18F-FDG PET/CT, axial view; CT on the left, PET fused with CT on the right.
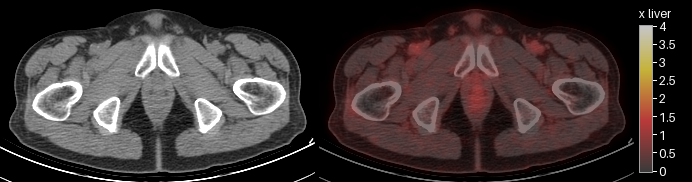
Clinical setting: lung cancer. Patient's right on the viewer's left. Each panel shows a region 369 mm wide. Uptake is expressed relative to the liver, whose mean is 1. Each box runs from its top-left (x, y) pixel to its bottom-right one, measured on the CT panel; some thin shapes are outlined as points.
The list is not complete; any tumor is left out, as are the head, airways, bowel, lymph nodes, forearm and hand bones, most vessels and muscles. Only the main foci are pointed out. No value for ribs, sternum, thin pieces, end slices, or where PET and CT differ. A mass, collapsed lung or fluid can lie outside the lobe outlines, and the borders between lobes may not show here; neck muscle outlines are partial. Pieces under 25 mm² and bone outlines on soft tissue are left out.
Pelvis.
Outlined structures:
Left gluteus maximus: (177, 115) to (285, 156); mean uptake 0.3 times the liver's
Right gluteus maximus: (30, 119) to (140, 157); mean uptake 0.3 times the liver's
Left iliopsoas: (230, 56) to (247, 73)
Right iliopsoas: (67, 57) to (84, 75); mean uptake 0.3 times the liver's
Left ischium: (195, 98) to (221, 132); mean uptake 0.2 times the liver's
Left pubic body: (158, 40) to (178, 76); mean uptake 0.3 times the liver's
Right ischium: (93, 97) to (119, 132); mean uptake 0.3 times the liver's
Right pubic bone: (135, 43) to (155, 77); mean uptake 0.4 times the liver's
Left femur: (233, 77) to (285, 114); mean uptake 0.2 times the liver's
Right femur: (33, 80) to (82, 120); mean uptake 0.2 times the liver's